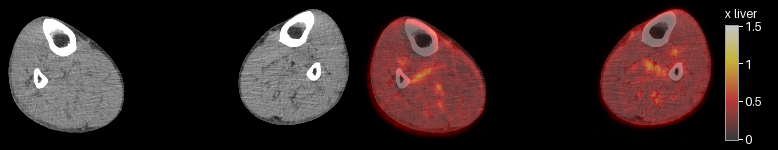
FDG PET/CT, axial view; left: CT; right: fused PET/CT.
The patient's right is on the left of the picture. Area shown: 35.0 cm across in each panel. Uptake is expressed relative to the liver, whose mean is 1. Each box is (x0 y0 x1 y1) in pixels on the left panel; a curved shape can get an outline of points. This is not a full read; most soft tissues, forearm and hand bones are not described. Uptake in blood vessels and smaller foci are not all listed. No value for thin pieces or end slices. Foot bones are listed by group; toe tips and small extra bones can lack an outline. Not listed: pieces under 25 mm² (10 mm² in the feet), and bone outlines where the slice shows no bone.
The slice passes through the lower legs.
Outlined structures:
Left fibula: (307 62 320 80)
Right fibula: (33 69 46 88)
Left tibia: (279 11 313 47); mean uptake 0.1 times the liver's
Right tibia: (42 19 76 56); mean uptake 0.1 times the liver's